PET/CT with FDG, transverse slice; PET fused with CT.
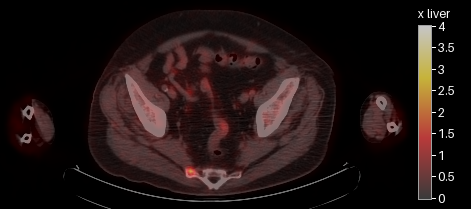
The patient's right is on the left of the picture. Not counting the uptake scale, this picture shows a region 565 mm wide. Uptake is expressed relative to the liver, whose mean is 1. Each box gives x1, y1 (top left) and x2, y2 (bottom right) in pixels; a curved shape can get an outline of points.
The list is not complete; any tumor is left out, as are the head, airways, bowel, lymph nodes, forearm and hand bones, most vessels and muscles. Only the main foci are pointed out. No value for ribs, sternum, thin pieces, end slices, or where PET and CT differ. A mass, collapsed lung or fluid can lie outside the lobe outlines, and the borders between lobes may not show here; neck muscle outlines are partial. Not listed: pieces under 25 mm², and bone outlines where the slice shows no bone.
Pelvis.
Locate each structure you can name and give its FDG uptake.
The left external iliac artery is at x1=249 y1=90 x2=254 y2=96. The right external iliac artery is at x1=161 y1=85 x2=167 y2=91. Left external iliac vein at x1=239 y1=93 x2=248 y2=102. The right external iliac vein is at x1=168 y1=89 x2=175 y2=98. The left gluteus maximus is at outline 313,121 315,134 303,152 266,175 250,181 243,178 248,170 298,137, mean uptake 0.3 times the liver's. Right gluteus maximus, outline 109,126 112,126 124,138 174,163 182,171 185,179 178,181 121,158 108,142 106,131, mean uptake 0.3 times the liver's. Left gluteus medius outline 311,86 314,86 318,92 312,121 298,136 284,144 280,143 280,138 296,124 306,109: mean uptake 0.3 times the liver's. The right gluteus medius is at x1=102 y1=86 x2=130 y2=135, mean uptake 0.4 times the liver's. The left gluteus minimus is at outline 304,82 310,86 300,111 284,130 279,131 300,85, mean uptake 0.3 times the liver's. The right gluteus minimus is at outline 119,80 124,84 132,111 144,132 135,129 120,108 116,88, mean uptake 0.4 times the liver's. Left iliopsoas, outline 286,69 289,69 293,76 283,80 265,102 256,104 253,99 254,94 276,74, mean uptake 0.3 times the liver's. Right iliopsoas, x1=132 y1=71 x2=167 y2=108, mean uptake 0.4 times the liver's. The left ilium is at x1=256 y1=77 x2=298 y2=136, mean uptake 0.5 times the liver's. Right ilium, x1=125 y1=74 x2=165 y2=136, mean uptake 0.5 times the liver's. Sacrum x1=185 y1=169 x2=240 y2=188: mean uptake 0.3 times the liver's.